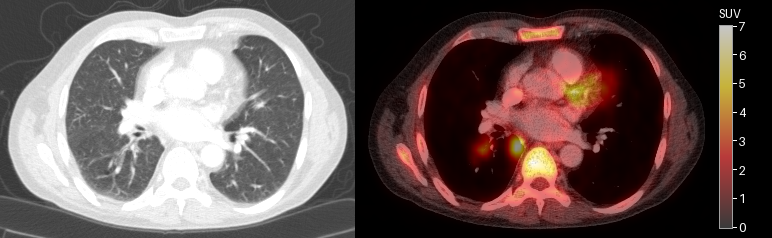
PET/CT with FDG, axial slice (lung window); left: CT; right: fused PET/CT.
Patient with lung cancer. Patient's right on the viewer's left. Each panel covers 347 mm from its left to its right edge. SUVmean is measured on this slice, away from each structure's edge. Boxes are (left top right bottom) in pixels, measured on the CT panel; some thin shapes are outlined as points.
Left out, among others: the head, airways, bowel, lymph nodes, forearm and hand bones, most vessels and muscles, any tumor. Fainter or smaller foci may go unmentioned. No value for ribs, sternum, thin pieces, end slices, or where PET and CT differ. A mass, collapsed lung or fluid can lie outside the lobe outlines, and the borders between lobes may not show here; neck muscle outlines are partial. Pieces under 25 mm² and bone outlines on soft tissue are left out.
Chest.
The left lower lobe is at (210 117 303 202), SUVmean 0.3. Right lower lobe, (70 128 155 201), SUVmean 0.4. Right middle lobe, (81 63 141 130), SUVmean 0.5. The left upper lobe is at (224 36 303 131), SUVmean 0.3. The right upper lobe is at outline 127,39 157,46 161,50 143,65 140,62 129,67 124,65 84,91 81,119 96,128 68,145 65,116 68,92 77,69 96,46 108,40, SUVmean 0.5. Myocardium (219 83 246 104): peak SUV 5.3 in this picture. The left atrium is at (159 106 212 136), SUVmean 1.6. The right atrium is at (142 63 163 95). Right ventricle, (179 48 226 81), SUVmean 1.6. The aorta is at (164 74 200 99) and (201 145 223 167), SUVmean 1.6. Left deep back muscles (185 200 226 219): SUVmean 1.1. Right deep back muscles (142 200 177 219): SUVmean 1.4. The right scapula is at outline 39,144 45,145 50,150 54,162 67,181 66,184 42,159 37,148. Sternum at (159 26 202 41). The vertebrae (parts of two levels) are at (151 148 210 205) and (178 200 184 212), overlapped by the focus. The right ribs are at (94 32 109 45) and (59 86 67 116) and (57 134 67 162) and (74 179 98 204) and (121 190 153 210). Left ribs: (287 49 300 75) and (305 92 310 118) and (296 139 306 168) and outline 281,191 283,193 280,198 260,212 239,212 234,208 250,208.
A focus of increased uptake lies at the edge of the spine, at (149 137 199 182); peak above SUV 7, the top of the scale. There is a focus of increased uptake in the sternum (peak SUV 4.4 in this picture), at (165 31 198 37). Focal uptake in the right lung field, at (117 139 132 155): peak SUV 4.0 in this picture. There is a focus of increased uptake in the chest, near the midline, next to the spine (peak SUV 3.3 in this picture), at (173 177 187 181). At the edge of a vertebra, degenerative change or muscle can take up FDG; infection, inflammation or a tumor can look the same.